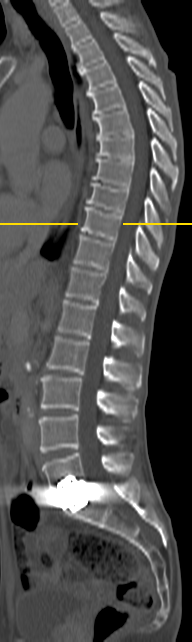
Sagittal CT along the spine; the yellow line, broken over the vertebra, marks the level of the next picture.
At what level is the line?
The slice is at T10.
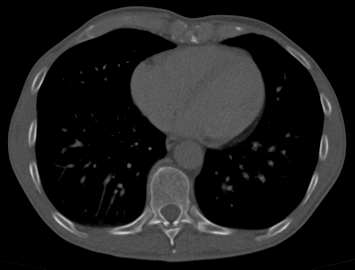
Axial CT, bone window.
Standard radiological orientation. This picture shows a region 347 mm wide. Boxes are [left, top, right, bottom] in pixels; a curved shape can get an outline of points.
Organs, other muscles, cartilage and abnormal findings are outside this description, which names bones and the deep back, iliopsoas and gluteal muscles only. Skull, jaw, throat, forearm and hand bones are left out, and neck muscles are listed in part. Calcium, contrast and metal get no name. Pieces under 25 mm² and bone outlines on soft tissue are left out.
| Structure | Location |
|---|---|
| part of T9 | [159, 225, 181, 244] |
| T10 vertebra | [148, 166, 192, 225] |
| left 5th rib | [287, 48, 311, 68] |
| left 6th rib | [321, 94, 331, 116] |
| left 7th rib | [319, 135, 328, 159] |
| left 8th rib | [302, 174, 317, 204] |
| left 9th rib | [256, 220, 289, 241] |
| left 10th rib | outline 192,206 203,218 217,226 229,229 231,233 220,234 202,230 190,213 |
| right 5th rib | [81, 28, 92, 40] |
| right 6th rib | [31, 69, 46, 93] |
| right 7th rib | [28, 121, 35, 147] |
| right 8th rib | [30, 163, 40, 193] |
| right 9th rib | [53, 212, 86, 236] |
| right 10th rib | outline 148,207 151,214 140,230 122,234 110,231 135,221 |
| sternum | [177, 26, 198, 42] |
| left deep back muscles | [176, 231, 232, 251] |
| right deep back muscles | [124, 231, 167, 251] |